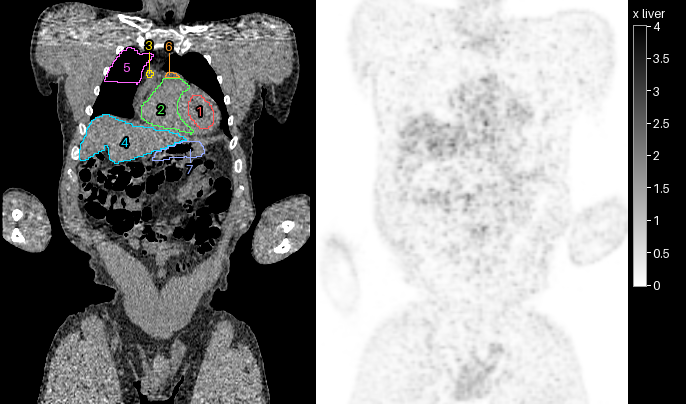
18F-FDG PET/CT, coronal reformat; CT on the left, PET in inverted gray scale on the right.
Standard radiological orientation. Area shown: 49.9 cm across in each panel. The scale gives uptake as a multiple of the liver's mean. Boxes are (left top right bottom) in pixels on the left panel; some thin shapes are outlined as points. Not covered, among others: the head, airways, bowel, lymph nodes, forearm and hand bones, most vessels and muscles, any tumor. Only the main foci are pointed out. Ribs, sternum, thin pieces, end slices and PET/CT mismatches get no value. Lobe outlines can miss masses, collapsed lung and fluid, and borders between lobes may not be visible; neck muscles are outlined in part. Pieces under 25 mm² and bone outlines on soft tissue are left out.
The plane lies in the front part of the trunk.
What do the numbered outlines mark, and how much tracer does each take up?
1: left ventricle, mean uptake 0.8 times the liver's
2: right ventricle, mean uptake 0.8 times the liver's
3: aorta
4: liver, mean uptake on this slice 1.0 times the whole liver's mean
5: right upper lobe, mean uptake 0.1 times the liver's
6: pulmonary artery
7: stomach, mean uptake 0.6 times the liver's
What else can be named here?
Right middle lobe: (91 81 137 118); mean uptake 0.2 times the liver's
Left upper lobe: outline 188,54 198,54 203,57 207,61 207,65 213,70 223,94 223,104 228,114 230,137 221,128 222,113 218,104 210,95 193,82 186,80 178,72 164,69 171,56 184,57; mean uptake 0.2 times the liver's
Myocardium: outline 190,88 201,89 206,92 217,105 219,116 217,125 212,131 205,134 194,131 181,118 178,112 178,102 181,95; mean uptake 0.5 times the liver's
Right atrium: (136 82 148 96)
Left clavicle: (180 25 206 34)
Right clavicle: (118 15 150 33); mean uptake 0.4 times the liver's
Sternum: (145 29 182 52)
Right ribs: (116 47 121 53) and (104 67 107 74) and (94 86 98 94) and (85 105 92 115) and (80 124 84 134) and (71 146 79 159)
Left ribs: (204 56 210 63) and (216 76 220 82) and (224 95 228 103) and (228 116 231 123) and (230 136 236 148) and (235 160 240 172)